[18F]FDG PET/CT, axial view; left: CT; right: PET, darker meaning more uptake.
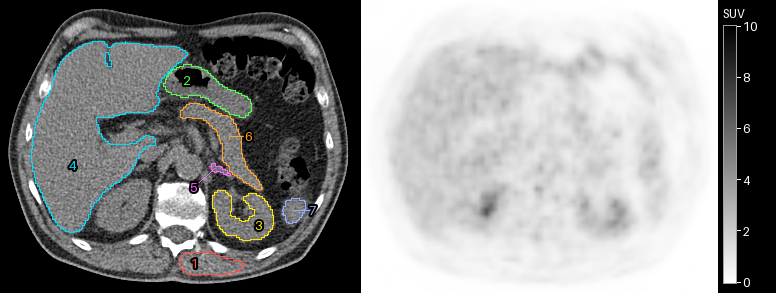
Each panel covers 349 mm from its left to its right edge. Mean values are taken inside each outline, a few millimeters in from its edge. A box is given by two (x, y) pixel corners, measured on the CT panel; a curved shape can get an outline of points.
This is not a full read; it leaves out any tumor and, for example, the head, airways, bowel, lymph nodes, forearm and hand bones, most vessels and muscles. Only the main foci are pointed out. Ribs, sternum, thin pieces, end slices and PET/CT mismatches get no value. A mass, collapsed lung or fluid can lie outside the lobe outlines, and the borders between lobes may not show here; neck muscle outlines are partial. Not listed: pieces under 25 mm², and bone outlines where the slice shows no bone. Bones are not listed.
Abdomen.
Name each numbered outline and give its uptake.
1: left deep back muscles, SUVmean 0.6
2: stomach, SUVmean 1.2, below the liver
3: left kidney, SUVmean 2.7, above the liver
4: liver, SUVmean 2.1
5: left adrenal gland
6: pancreas, SUVmean 1.7, below the liver
7: spleen
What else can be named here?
Right adrenal gland: (136, 163)-(148, 169)
Right kidney: (95, 178)-(150, 231); SUVmean 2.8, above the liver
Aorta: (176, 153)-(202, 178); SUVmean 1.8, similar to the liver
Inferior vena cava: (140, 146)-(164, 162); SUVmean 1.6, below the liver
Portal and splenic vein: (112, 126)-(144, 143) and (208, 129)-(218, 149); SUVmean 1.8, similar to the liver
Right deep back muscles: (100, 246)-(168, 271); SUVmean 0.6
On PET there is increased uptake at (119, 195)-(135, 217), in or next to the right kidney (peak SUV 6.7 in this picture).